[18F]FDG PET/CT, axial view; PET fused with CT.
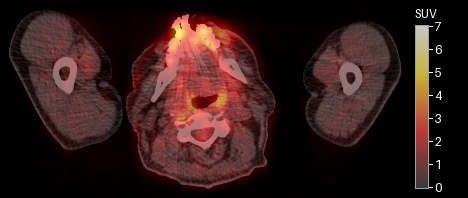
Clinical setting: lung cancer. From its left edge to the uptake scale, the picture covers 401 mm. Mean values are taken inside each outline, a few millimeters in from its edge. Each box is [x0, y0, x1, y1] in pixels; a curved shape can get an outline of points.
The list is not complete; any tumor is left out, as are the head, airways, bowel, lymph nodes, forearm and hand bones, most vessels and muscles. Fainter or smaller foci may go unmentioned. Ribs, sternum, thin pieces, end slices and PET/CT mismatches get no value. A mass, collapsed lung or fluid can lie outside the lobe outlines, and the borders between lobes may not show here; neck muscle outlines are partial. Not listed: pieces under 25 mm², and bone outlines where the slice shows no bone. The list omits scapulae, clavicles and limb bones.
Level of the upper cervical spine.
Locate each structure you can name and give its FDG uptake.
[{"structure": "cervical vertebra", "location": "[176, 112, 228, 148]", "uptake": "SUVmean about 1.6"}]
Increased uptake at the level of the upper neck, over 4 cm in front of the spine, near the midline covers [167, 20, 234, 58] (peak SUV 5.2 in this picture). Focal uptake at the level of the upper neck, left of the midline, in front of the spine, at [212, 87, 230, 108]: peak SUV 4.2 in this picture. Focal uptake at the level of the upper neck, right of the midline, next to the spine, at [176, 91, 199, 121]: peak SUV 3.9 in this picture. A focus of increased uptake lies at the level of the upper neck, over 4 cm in front of the spine, right of the midline, at [167, 57, 173, 64]; peak SUV 3.5 in this picture.